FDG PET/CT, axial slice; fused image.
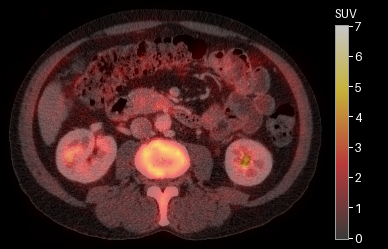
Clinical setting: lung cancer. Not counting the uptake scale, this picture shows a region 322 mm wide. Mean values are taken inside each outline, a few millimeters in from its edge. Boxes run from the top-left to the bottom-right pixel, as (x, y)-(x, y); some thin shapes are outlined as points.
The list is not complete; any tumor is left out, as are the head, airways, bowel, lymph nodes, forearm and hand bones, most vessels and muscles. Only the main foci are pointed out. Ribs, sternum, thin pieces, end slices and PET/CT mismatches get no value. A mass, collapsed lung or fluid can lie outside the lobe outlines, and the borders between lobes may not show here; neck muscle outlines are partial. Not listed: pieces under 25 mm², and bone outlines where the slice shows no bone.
Abdominal level.
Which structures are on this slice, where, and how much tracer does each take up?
| Structure | Location | Uptake |
|---|---|---|
| left kidney | (224, 138)-(271, 185) | mean SUV 1.7 |
| right kidney | (57, 129)-(116, 182) | mean SUV 1.9 |
| liver | (38, 81)-(68, 145) | - |
| pancreas | (132, 89)-(165, 112) | mean SUV 1.7 |
| aorta | (155, 115)-(171, 129) | - |
| IVC | (130, 118)-(151, 137) | mean SUV 1.3 |
| left paraspinal muscles | (170, 192)-(226, 229) | mean SUV 0.7 |
| right paraspinal muscles | (98, 193)-(157, 229) | mean SUV 0.7 |
| left psoas muscle | (189, 144)-(211, 179) | mean SUV 0.7 |
| right psoas muscle | (115, 143)-(136, 179) | mean SUV 0.8 |
| vertebra | (135, 140)-(189, 177) and (147, 187)-(177, 225) | - |